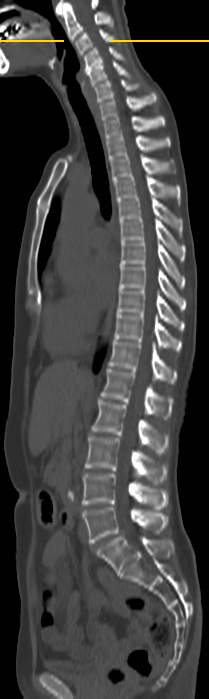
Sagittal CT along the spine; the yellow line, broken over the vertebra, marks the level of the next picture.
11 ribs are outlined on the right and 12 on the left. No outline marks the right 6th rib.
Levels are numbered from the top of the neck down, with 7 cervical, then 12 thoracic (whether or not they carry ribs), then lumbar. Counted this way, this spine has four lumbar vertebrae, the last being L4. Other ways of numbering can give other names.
The line runs through the body of C3.
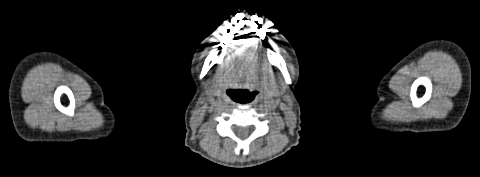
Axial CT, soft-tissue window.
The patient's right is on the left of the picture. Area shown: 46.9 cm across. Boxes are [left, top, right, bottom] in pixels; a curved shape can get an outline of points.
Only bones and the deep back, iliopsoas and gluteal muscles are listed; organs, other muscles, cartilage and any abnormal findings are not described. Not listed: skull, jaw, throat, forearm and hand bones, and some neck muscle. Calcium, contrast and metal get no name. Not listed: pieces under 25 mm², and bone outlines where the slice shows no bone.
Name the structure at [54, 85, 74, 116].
Right humerus.
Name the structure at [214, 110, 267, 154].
C3 vertebra.
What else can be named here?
Left humerus: [410, 76, 431, 107]